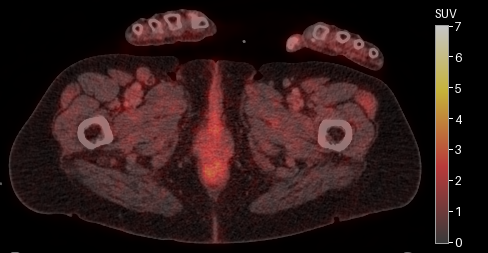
[18F]FDG PET/CT, axial slice; PET fused with CT.
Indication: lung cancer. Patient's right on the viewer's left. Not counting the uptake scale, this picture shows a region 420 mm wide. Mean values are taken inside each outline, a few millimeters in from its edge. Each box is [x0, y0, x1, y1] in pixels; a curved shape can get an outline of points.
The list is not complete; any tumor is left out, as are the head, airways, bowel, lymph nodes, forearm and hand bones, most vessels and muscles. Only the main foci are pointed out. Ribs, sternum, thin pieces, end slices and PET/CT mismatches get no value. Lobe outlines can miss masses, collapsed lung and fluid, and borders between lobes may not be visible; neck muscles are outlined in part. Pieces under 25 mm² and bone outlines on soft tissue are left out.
Level of the upper thighs, below the pelvic bones.
On this slice:
- Left gluteus maximus: [253, 162, 355, 214]; SUVmean 0.5
- Right gluteus maximus: [69, 161, 178, 214]; SUVmean 0.5
- Left femur: [318, 119, 351, 150]; SUVmean 0.7
- Right femur: [77, 116, 112, 148]; SUVmean 0.7